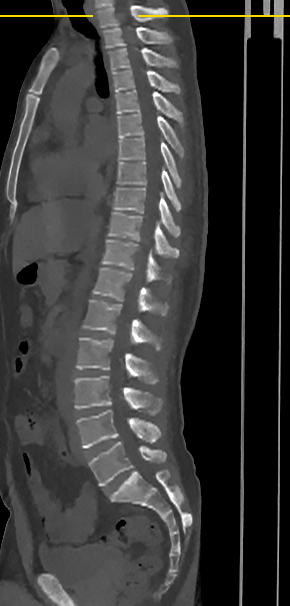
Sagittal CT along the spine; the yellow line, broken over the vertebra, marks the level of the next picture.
Level: T1.
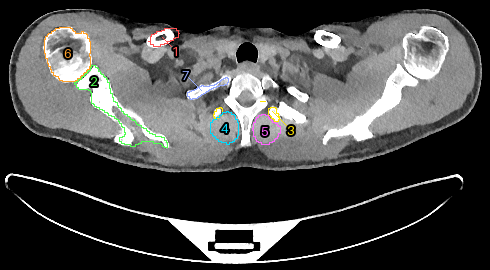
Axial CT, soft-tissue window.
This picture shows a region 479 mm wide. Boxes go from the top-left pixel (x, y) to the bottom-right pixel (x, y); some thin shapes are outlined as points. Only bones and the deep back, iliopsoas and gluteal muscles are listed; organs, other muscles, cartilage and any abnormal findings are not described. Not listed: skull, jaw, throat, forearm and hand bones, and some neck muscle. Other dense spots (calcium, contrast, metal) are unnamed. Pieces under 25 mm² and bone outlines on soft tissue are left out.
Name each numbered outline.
1: right clavicle
2: right scapula
3: T2 vertebra
4: right deep back muscles
5: left deep back muscles
6: right humerus
7: right 1st rib
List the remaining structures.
T1 vertebra: outline (227, 99) (233, 99) (245, 111) (249, 111) (257, 102) (265, 102) (264, 109) (257, 112) (250, 122) (246, 144) (242, 144) (240, 119) (228, 107) and (231, 74) to (262, 96)
Left 1st rib: (285, 88) to (308, 101) and (263, 78) to (277, 87)
Left 2nd rib: (278, 102) to (307, 122)
Left clavicle: (310, 28) to (338, 46)
Left humerus: (403, 27) to (448, 78)
Left scapula: outline (397, 64) (404, 64) (418, 77) (418, 83) (403, 87) (398, 103) (371, 119) (365, 128) (367, 138) (359, 141) (334, 138) (325, 144) (325, 137) (331, 131) (356, 124) (382, 100)